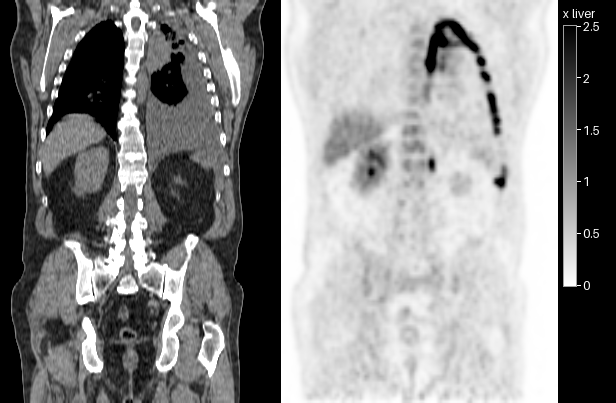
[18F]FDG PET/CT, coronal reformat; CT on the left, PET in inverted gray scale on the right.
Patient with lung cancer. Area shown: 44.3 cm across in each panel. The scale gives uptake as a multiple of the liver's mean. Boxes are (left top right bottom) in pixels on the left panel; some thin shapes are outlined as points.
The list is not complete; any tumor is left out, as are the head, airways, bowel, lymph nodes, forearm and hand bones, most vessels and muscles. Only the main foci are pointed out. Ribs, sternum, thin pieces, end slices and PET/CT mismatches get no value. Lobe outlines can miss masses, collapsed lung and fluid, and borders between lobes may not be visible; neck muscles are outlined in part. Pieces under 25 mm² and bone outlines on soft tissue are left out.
The plane lies in the back part of the trunk.
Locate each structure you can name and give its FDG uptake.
The right kidney is at (75 147 107 193), mean uptake 1.4 times the liver's. The liver is at (42 116 105 174), mean uptake on this slice 1.1 times the whole liver's mean. The right lower lobe is at (46 53 123 140), mean uptake 0.4 times the liver's. The right upper lobe is at (64 19 124 77), mean uptake 0.3 times the liver's. Spleen: (193 156 210 168). The aorta is at (136 72 148 102) and (146 59 147 65). The left deep back muscles are at (141 0 156 8). Right deep back muscles at (112 0 129 11). Right gluteus maximus at (30 306 42 336). Left gluteus medius, (188 244 228 321), mean uptake 0.3 times the liver's. The right gluteus medius is at (32 247 73 318), mean uptake 0.4 times the liver's. Left gluteus minimus: (190 309 194 315). The left psoas is at (146 187 162 227), mean uptake 0.3 times the liver's. Left iliopsoas at (166 253 181 265). Right psoas at outline 114,181 117,181 115,196 110,203 108,215 106,218 101,218 100,212 103,206 108,202 108,194 110,193. The left ilium and ischium are at outline 188,234 194,234 195,237 198,237 198,240 187,262 181,284 179,308 184,321 179,330 176,331 178,341 176,361 168,371 158,371 156,362 160,358 163,349 163,328 171,308 171,300 163,296 166,277 164,266 167,266 172,272 180,271 186,255 185,241, mean uptake 0.6 times the liver's. The right ilium is at (64 241 93 302), mean uptake 0.8 times the liver's. Right hip bone (82 319 102 371): mean uptake 0.5 times the liver's. The sacrum is at (117 262 164 296) and (92 262 118 299), mean uptake 0.7 times the liver's. The left femur is at (199 322 223 377), mean uptake 0.2 times the liver's. Left scapula outline 211,0 215,6 214,11 221,46 224,50 228,47 239,72 239,99 236,105 232,102 229,75 224,65 215,28 208,24 201,15 198,15 196,8 197,3 199,3 205,9: mean uptake 0.4 times the liver's. Right scapula outline 51,6 56,6 57,9 69,9 72,6 73,11 72,15 64,15 53,28 44,66 44,90 41,90 40,81 53,27: mean uptake 0.4 times the liver's. The vertebrae (parts of 17 levels) are at (130 0 139 5) and (111 6 117 11) and (153 6 158 11) and (124 9 146 18) and (124 19 146 36) and (125 37 143 52) and (125 53 141 68) and (128 69 136 80) and (128 81 133 83) and (128 91 133 93) and (122 94 134 108) and (122 109 136 124) and (119 122 141 140) and (118 137 145 155) and (118 156 146 174) and (119 178 145 193) and (117 197 123 208) and (138 200 142 208) and (107 212 124 233) and (131 212 146 230) and (109 228 124 252) and (130 231 151 249) and (104 237 107 240) and (102 247 124 265) and (133 247 154 261), mean uptake 0.9 times the liver's. Right ribs at (117 22 121 27) and (75 31 83 40) and (64 50 71 58) and (59 66 64 71) and (54 78 61 83) and (51 91 57 99) and (47 106 51 118) and (41 128 44 140) and (36 162 40 174) and (43 197 46 205). Left ribs: (148 22 154 27) and (189 34 196 43) and (199 53 205 61) and (204 69 210 77) and (207 84 214 90) and (212 97 217 105) and (215 112 220 121) and (221 134 225 146) and (224 166 228 174) and (216 194 219 199).
Increased uptake in or close to the right kidney lies at (88 169 92 174) and (89 153 92 155); brightest of these: peak above 2.5 times the liver's mean, the top of the scale.
An area of increased uptake lies in the chest, left of the midline, covering (144 19 209 83); peak above 2.5 times the liver's mean, the top of the scale. A focus of increased uptake lies in the lower chest or upper abdomen, left of the midline, next to a left rib, at (206 91 217 124); peak above 2.5 times the liver's mean, the top of the scale. Focal uptake in the lower chest or upper abdomen, left of the midline, at (214 128 217 133): peak uptake 2.3 times the liver's mean.
There is also increased uptake at (214 178 223 186) and (148 159 152 168) (brightest of these: peak above 2.5 times the liver's mean, the top of the scale), outside the named organs.